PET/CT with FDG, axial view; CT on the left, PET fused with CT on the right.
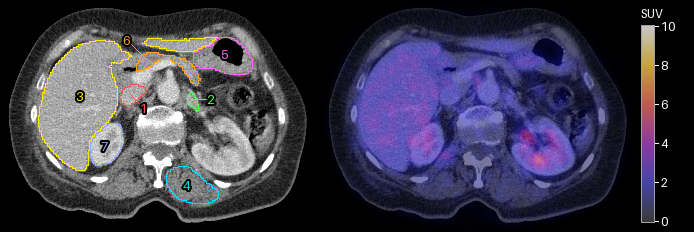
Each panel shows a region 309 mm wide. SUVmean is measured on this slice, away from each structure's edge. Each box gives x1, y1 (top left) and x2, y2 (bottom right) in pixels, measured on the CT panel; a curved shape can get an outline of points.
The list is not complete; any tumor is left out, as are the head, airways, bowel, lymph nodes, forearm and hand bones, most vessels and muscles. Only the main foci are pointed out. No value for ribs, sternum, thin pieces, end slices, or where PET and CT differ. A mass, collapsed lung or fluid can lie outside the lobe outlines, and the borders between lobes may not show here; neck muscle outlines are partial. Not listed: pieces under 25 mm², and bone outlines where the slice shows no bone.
The slice passes through the abdomen.
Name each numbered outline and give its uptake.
1: inferior vena cava, SUVmean 2.0, below the liver
2: left adrenal gland
3: liver, SUVmean 2.5
4: left deep back muscles, SUVmean 0.9
5: stomach, SUVmean 1.4, below the liver
6: pancreas, SUVmean 1.5, below the liver
7: right kidney, SUVmean 3.0, above the liver
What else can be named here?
Left kidney: x1=192 y1=117 x2=254 y2=174; SUVmean 3.0, above the liver
Aorta: x1=156 y1=80 x2=178 y2=102; SUVmean 2.0, below the liver
Portal and splenic vein: outline 161,60 169,60 174,65 167,65 153,71 146,82 135,82 132,79 135,72 148,69
Right deep back muscles: x1=96 y1=166 x2=151 y2=196; SUVmean 0.9
Vertebrae (parts of two levels): x1=138 y1=106 x2=181 y2=128 and x1=142 y1=152 x2=149 y2=160 and outline 149,157 158,161 169,158 171,161 171,165 166,165 161,169 161,187 155,187 156,169 154,165 146,163
Right ribs: x1=38 y1=74 x2=44 y2=88 and x1=32 y1=106 x2=35 y2=119 and x1=45 y1=152 x2=60 y2=166 and x1=90 y1=177 x2=106 y2=182
Left ribs: x1=264 y1=72 x2=272 y2=86 and x1=279 y1=107 x2=283 y2=122 and x1=261 y1=154 x2=272 y2=171 and x1=215 y1=180 x2=229 y2=187
Increased uptake in or close to the left kidney lies at x1=202 y1=132 x2=212 y2=141 and x1=213 y1=154 x2=224 y2=164; brightest of these: peak SUV 5.2 in this picture.